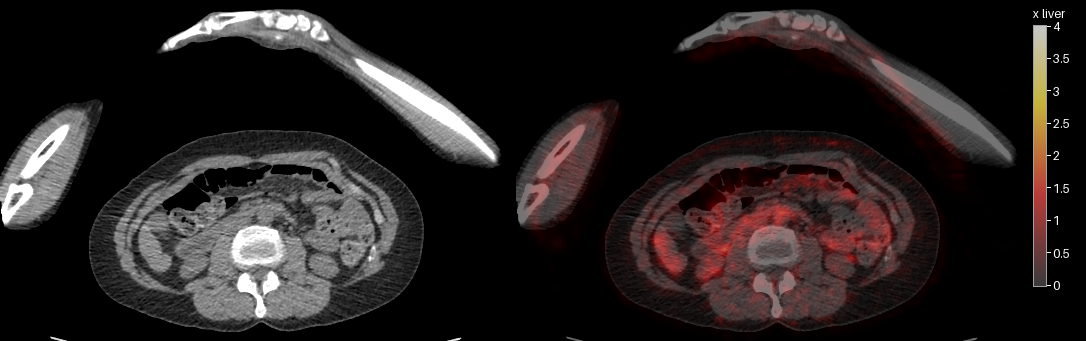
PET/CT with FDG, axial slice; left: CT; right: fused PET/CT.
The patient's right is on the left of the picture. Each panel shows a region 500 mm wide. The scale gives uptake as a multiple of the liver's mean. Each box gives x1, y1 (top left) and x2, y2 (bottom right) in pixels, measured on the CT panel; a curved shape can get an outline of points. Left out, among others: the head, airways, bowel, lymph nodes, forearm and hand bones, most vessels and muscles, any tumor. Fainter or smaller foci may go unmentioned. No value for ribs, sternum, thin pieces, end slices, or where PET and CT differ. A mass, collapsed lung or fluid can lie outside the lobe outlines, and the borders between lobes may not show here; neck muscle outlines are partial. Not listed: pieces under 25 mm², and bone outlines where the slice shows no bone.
The slice passes through the abdomen.
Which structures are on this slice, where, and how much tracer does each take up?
Outlined structures:
Gallbladder: x1=149 y1=212 x2=168 y2=231; about 0.2 x liver
Left kidney: x1=308 y1=253 x2=338 y2=277
Right kidney: x1=178 y1=256 x2=208 y2=278
Liver: x1=138 y1=221 x2=171 y2=272; here 0.9 times the whole liver's mean
Aorta: x1=256 y1=210 x2=274 y2=223
Left paraspinal muscles: x1=268 y1=281 x2=325 y2=317; about 0.3 x liver
Right paraspinal muscles: x1=195 y1=285 x2=253 y2=318; about 0.3 x liver
Left psoas muscle: x1=286 y1=238 x2=303 y2=272; about 0.2 x liver
Right psoas muscle: x1=209 y1=238 x2=228 y2=275; about 0.5 x liver
Vertebrae (parts of two levels): outline 254,225 276,231 277,241 260,238 241,244 237,248 239,261 235,260 232,245 238,231 and x1=244 y1=261 x2=256 y2=263 and x1=269 y1=271 x2=279 y2=284 and x1=238 y1=273 x2=247 y2=289 and x1=241 y1=281 x2=265 y2=317 and x1=263 y1=281 x2=276 y2=292; about 0.5 x liver
Left rib: x1=369 y1=247 x2=374 y2=260